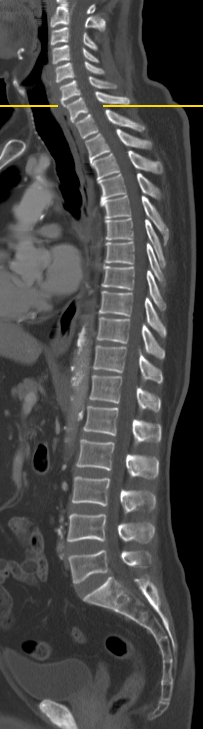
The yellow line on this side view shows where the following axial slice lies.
The line runs through the body of C7.
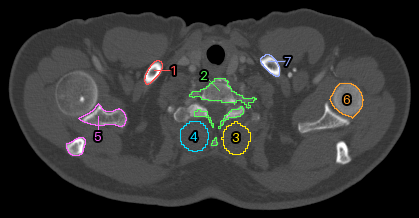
Transverse CT slice, bone window.
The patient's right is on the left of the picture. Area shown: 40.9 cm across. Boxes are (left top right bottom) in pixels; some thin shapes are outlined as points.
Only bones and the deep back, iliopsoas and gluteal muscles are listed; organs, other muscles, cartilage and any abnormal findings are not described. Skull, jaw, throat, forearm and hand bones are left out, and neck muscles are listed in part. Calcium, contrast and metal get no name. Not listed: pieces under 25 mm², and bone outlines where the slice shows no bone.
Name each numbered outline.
1: right clavicle
2: C7 vertebra
3: left deep back muscles
4: right deep back muscles
5: right scapula
6: left humerus
7: left clavicle
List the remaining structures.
Part of T1: (174 103 205 120)
Right 1st rib: (167 106 175 112)
Right humerus: (55 71 98 117)
Left scapula: (299 100 352 132) and (335 140 350 164)